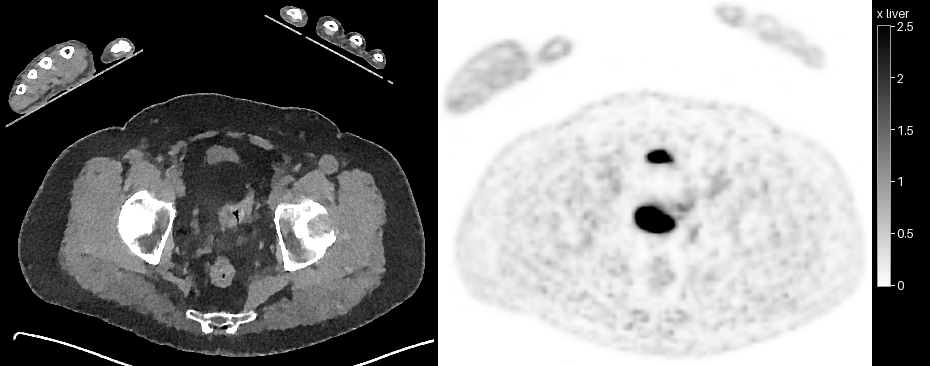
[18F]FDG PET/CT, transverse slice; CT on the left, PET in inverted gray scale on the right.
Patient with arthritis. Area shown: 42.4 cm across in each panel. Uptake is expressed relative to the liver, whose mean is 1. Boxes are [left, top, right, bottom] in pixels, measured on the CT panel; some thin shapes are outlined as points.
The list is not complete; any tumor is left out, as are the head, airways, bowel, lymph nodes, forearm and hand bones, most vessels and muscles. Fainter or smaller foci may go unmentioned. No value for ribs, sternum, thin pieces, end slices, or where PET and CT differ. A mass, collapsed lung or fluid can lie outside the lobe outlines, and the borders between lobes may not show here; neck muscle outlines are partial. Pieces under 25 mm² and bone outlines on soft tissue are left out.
Pelvic level.
Left external iliac or femoral artery at [280, 175, 293, 184]. Right external iliac or femoral artery: [166, 168, 176, 178]. The left external iliac or femoral vein is at [268, 184, 282, 206]. Right external iliac or femoral vein at [172, 178, 184, 195]. Left gluteus maximus outline 376,250 381,255 378,283 344,311 270,331 257,324 269,308 297,293 335,287 355,278 368,266: mean uptake 0.3 times the liver's. Right gluteus maximus outline 68,239 92,261 130,273 158,290 184,315 184,324 172,326 163,323 75,280 63,263: mean uptake 0.3 times the liver's. The left gluteus medius is at [317, 191, 379, 281], mean uptake 0.3 times the liver's. Right gluteus medius, [68, 173, 107, 258], mean uptake 0.3 times the liver's. The left gluteus minimus is at outline 348,188 352,191 352,238 335,260 323,264 326,251 342,230 343,191, mean uptake 0.3 times the liver's. The right gluteus minimus is at [102, 187, 128, 252], mean uptake 0.3 times the liver's. The left iliopsoas is at [283, 168, 327, 201], mean uptake 0.3 times the liver's. Right iliopsoas, [131, 159, 173, 198], mean uptake 0.3 times the liver's. The left ilium and acetabulum are at [275, 201, 334, 271], mean uptake 0.3 times the liver's. Right ilium and acetabulum [118, 192, 176, 265]: mean uptake 0.4 times the liver's. The sacrum is at [186, 310, 256, 332], mean uptake 0.4 times the liver's. Left femur: [313, 220, 328, 234].
There is increased uptake at [197, 206, 236, 232] and [209, 150, 233, 162] (brightest of these: peak above 2.5 times the liver's mean, the top of the scale).